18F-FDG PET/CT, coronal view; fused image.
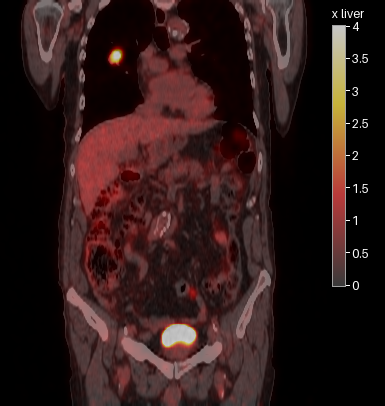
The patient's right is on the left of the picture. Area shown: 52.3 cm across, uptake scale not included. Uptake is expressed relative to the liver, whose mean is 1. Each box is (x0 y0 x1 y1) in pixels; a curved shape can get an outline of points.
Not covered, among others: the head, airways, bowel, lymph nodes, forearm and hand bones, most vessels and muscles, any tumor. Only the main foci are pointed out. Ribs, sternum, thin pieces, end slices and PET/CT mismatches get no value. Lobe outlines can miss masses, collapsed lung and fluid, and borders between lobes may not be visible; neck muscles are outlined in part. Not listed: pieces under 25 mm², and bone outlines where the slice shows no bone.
The plane lies in the middle of the trunk.
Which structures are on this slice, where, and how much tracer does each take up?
[{"structure": "urinary bladder", "location": "(161 328 195 358)", "uptake": "peak over 4 x liver, where the scale ends"}, {"structure": "liver", "location": "outline 136,112 137,116 143,116 144,119 159,119 160,116 161,119 175,119 176,122 196,122 201,127 199,130 194,130 193,133 164,133 163,136 159,137 159,140 154,140 153,143 140,143 139,140 137,143 133,143 130,149 122,152 116,159 119,174 110,183 106,183 102,187 96,197 93,208 87,214 84,211 77,174 78,150 84,134 87,131 91,131 100,122 120,119 121,116 135,116", "uptake": "here 1.0 times the whole liver's mean"}, {"structure": "left lower lobe", "location": "outline 233,116 239,116 240,119 245,119 246,122 253,122 253,124 255,125 256,133 254,133 254,131 251,130 250,127 247,127 246,124 243,124 242,121 233,121"}, {"structure": "right lower lobe", "location": "(82 97 141 136)", "uptake": "mean uptake 0.1 times the liver's"}, {"structure": "right middle lobe", "location": "(84 66 140 105)", "uptake": "mean uptake 0.1 times the liver's"}, {"structure": "left upper lobe", "location": "(177 0 253 121)", "uptake": "mean uptake 0.2 times the liver's"}, {"structure": "right upper lobe", "location": "(84 0 154 74)", "uptake": "mean uptake 0.1 times the liver's"}, {"structure": "pancreas", "location": "(159 162 203 180)", "uptake": "mean uptake 0.5 times the liver's"}, {"structure": "stomach", "location": "(149 134 186 165)", "uptake": "mean uptake 0.6 times the liver's"}, {"structure": "myocardium", "location": "(182 84 214 121)", "uptake": "mean uptake 0.7 times the liver's"}, {"structure": "left atrium", "location": "(150 72 194 108)", "uptake": "mean uptake 0.6 times the liver's"}, {"structure": "right atrium", "location": "(145 94 161 111)", "uptake": "mean uptake 0.7 times the liver's"}, {"structure": "left ventricle", "location": "(184 91 202 111)", "uptake": "mean uptake 0.8 times the liver's"}, {"structure": "aorta", "location": "(169 19 187 33) and (156 212 169 233)", "uptake": "mean uptake 0.6 times the liver's"}, {"structure": "left external iliac artery", "location": "(212 319 217 330)"}, {"structure": "left common iliac artery", "location": "(169 240 172 246)"}, {"structure": "right common iliac artery", "location": "(148 234 157 239)"}, {"structure": "right external iliac artery", "location": "(124 325 127 333)"}, {"structure": "left external iliac or femoral vein", "location": "(207 328 215 343)"}, {"structure": "right external iliac vein", "location": "(127 328 132 336)"}, {"structure": "inferior vena cava", "location": "(136 103 159 118)", "uptake": "mean uptake 0.7 times the liver's"}, {"structure": "portal and splenic vein", "location": "(119 144 137 158) and (174 172 178 174)", "uptake": "mean uptake 0.6 times the liver's"}, {"structure": "pulmonary artery", "location": "(150 59 166 71) and (170 47 184 61)", "uptake": "mean uptake 0.6 times the liver's"}, {"structure": "left gluteus medius", "location": "outline 263,297 265,297 267,305 262,322 262,333 261,336 257,336 255,331 262,318"}, {"structure": "left gluteus minimus", "location": "(247 300 261 339)", "uptake": "mean uptake 0.3 times the liver's"}, {"structure": "right gluteus minimus", "location": "(76 309 92 339)"}, {"structure": "left iliopsoas", "location": "outline 253,281 255,281 255,286 235,328 237,339 243,350 242,364 238,371 231,371 224,340 219,333 221,319 224,318 227,312 230,312 231,309 238,305", "uptake": "mean uptake 0.3 times the liver's"}, {"structure": "right iliopsoas", "location": "(95 309 119 364)", "uptake": "mean uptake 0.3 times the liver's"}, {"structure": "left pubic bone", "location": "outline 213,344 220,344 220,352 214,358 211,358 210,361 197,361 196,364 192,365 192,368 188,368 180,377 175,377 175,362 185,362 186,359 197,356 204,347 212,347", "uptake": "mean uptake 0.4 times the liver's"}, {"structure": "left ilium", "location": "outline 260,272 267,272 270,283 266,283 253,300 249,321 245,325 242,336 238,336 238,322 256,289", "uptake": "mean uptake 0.4 times the liver's"}, {"structure": "right hip bone", "location": "outline 123,340 131,340 132,344 141,344 142,347 146,347 158,359 163,359 164,362 171,362 171,377 166,377 154,361 149,361 148,358 143,358 140,361 131,352 128,352 123,346", "uptake": "mean uptake 0.5 times the liver's"}, {"structure": "right ilium", "location": "outline 71,287 75,290 77,299 83,300 105,325 107,331 105,339 100,336 97,327 92,327 89,324 84,312 67,299 68,290", "uptake": "mean uptake 0.5 times the liver's"}, {"structure": "left humerus", "location": "(265 0 292 68)", "uptake": "mean uptake 0.1 times the liver's"}, {"structure": "right humerus", "location": "(33 0 63 61)", "uptake": "mean uptake 0.2 times the liver's"}, {"structure": "left scapula", "location": "(259 0 265 11)"}, {"structure": "right scapula", "location": "(68 0 81 11) and (38 0 42 2)"}, {"structure": "vertebra", "location": "(158 3 169 8)"}, {"structure": "right ribs", "location": "(99 0 108 8) and (87 19 93 27) and (81 37 86 46) and (80 50 85 61) and (80 69 84 83) and (80 97 84 108) and (76 128 80 140) and (70 162 73 177)"}, {"structure": "left ribs", "location": "(235 3 242 15) and (244 19 249 30) and (246 34 250 43) and (248 50 251 58) and (250 72 254 86) and (253 112 258 127) and (258 153 261 171)"}]
Increased uptake in or close to the urinary bladder lies at (162 325 195 346); peak over 4 x liver, where the scale ends.
Focal uptake in the right lung field, in or next to the right upper lobe, at (109 47 122 65): peak over 4 x liver, where the scale ends.